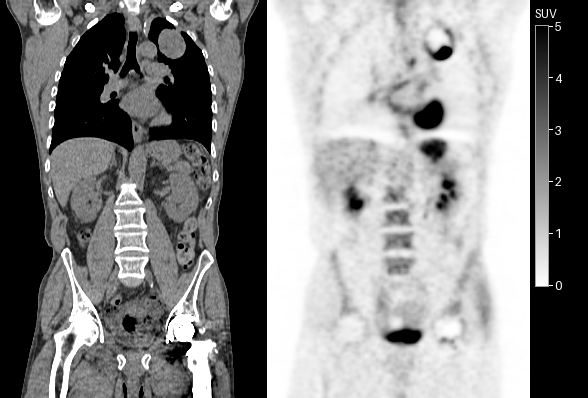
18F-FDG PET/CT, coronal reformat; CT on the left, PET in inverted gray scale on the right.
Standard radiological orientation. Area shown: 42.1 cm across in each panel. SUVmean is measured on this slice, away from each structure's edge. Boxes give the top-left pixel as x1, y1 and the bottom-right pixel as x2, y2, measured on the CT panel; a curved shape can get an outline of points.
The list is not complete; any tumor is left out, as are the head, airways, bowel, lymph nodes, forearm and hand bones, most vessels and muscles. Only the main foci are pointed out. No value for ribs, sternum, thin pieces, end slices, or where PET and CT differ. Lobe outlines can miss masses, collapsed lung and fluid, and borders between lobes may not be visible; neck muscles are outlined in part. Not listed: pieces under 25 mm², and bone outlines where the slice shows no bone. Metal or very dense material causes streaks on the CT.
The plane lies in the middle of the trunk.
The left adrenal gland is at x1=150 y1=160 x2=156 y2=164. The right adrenal gland is at x1=108 y1=154 x2=116 y2=168. The urinary bladder is at x1=113 y1=329 x2=153 y2=346, peak above SUV 5, the top of the scale. Left kidney, x1=164 y1=173 x2=197 y2=221, SUVmean 2.8, well above the liver. Right kidney x1=71 y1=176 x2=100 y2=221 and x1=101 y1=176 x2=105 y2=177: SUVmean 2.9, well above the liver. Liver, x1=51 y1=137 x2=114 y2=206, SUVmean 1.4. Left lower lobe x1=150 y1=101 x2=210 y2=149: SUVmean 0.4, well below the liver. The right lower lobe is at x1=50 y1=101 x2=133 y2=151, SUVmean 0.4, well below the liver. Right middle lobe: x1=64 y1=92 x2=100 y2=106. Left upper lobe x1=156 y1=34 x2=210 y2=104 and x1=148 y1=19 x2=173 y2=44: SUVmean 0.4, well below the liver. Right upper lobe x1=56 y1=13 x2=124 y2=104: SUVmean 0.4, well below the liver. Pancreas: x1=181 y1=161 x2=189 y2=170. The stomach is at x1=150 y1=141 x2=180 y2=164, SUVmean 4.1, well above the liver. The myocardium is at x1=154 y1=113 x2=169 y2=125, peak above SUV 5, the top of the scale. Left atrium x1=121 y1=88 x2=155 y2=115: SUVmean 1.8, above the liver. Aorta, x1=128 y1=145 x2=145 y2=177 and x1=140 y1=43 x2=156 y2=55, SUVmean 1.1, below the liver. Left iliac vein at x1=145 y1=268 x2=152 y2=282 and x1=158 y1=291 x2=163 y2=299. Right iliac vein x1=106 y1=270 x2=117 y2=297: SUVmean 1.0, below the liver. Pulmonary artery x1=106 y1=81 x2=125 y2=93 and x1=146 y1=64 x2=159 y2=76: SUVmean 0.9, below the liver. Left gluteus medius, x1=206 y1=265 x2=222 y2=326, SUVmean 1.6. Right gluteus medius, x1=40 y1=259 x2=64 y2=329, SUVmean 0.6. Left gluteus minimus x1=196 y1=278 x2=206 y2=326: SUVmean 0.8. Right gluteus minimus x1=54 y1=274 x2=72 y2=324: SUVmean 0.8. Left iliopsoas, outline 148,201 154,208 166,233 175,263 175,277 180,278 184,272 188,272 196,265 191,281 178,298 178,301 171,307 167,305 167,302 164,301 160,294 159,285 150,264 148,223 145,219, SUVmean 0.6. Right iliopsoas, x1=73 y1=197 x2=114 y2=301, SUVmean 0.6. Left hip bone, outline 203,250 210,253 210,256 213,257 213,262 204,270 196,287 194,307 197,320 196,322 194,320 191,322 179,322 171,330 172,339 165,341 165,325 169,314 192,281, SUVmean 1.3. Left pubic bone: x1=141 y1=353 x2=149 y2=369. Right ilium and acetabulum, outline 64,248 67,248 70,252 70,262 72,263 74,277 92,304 100,321 102,343 99,341 99,336 97,337 95,330 86,322 73,322 70,318 73,311 73,287 61,254, SUVmean 1.2. The right pubic bone is at x1=117 y1=355 x2=124 y2=369. Left clavicle at x1=170 y1=2 x2=181 y2=12. The right clavicle is at x1=85 y1=4 x2=93 y2=12. Left femur, x1=173 y1=321 x2=214 y2=397, SUVmean 0.4. The right femur is at x1=49 y1=319 x2=97 y2=397, SUVmean 0.6. Left humerus x1=210 y1=0 x2=231 y2=20: SUVmean 0.3. Right humerus x1=34 y1=0 x2=59 y2=25: SUVmean 0.3. Vertebrae (parts of five levels), x1=125 y1=0 x2=139 y2=10 and x1=115 y1=184 x2=141 y2=204 and x1=113 y1=208 x2=145 y2=228 and x1=115 y1=231 x2=147 y2=252 and x1=115 y1=257 x2=147 y2=277, SUVmean 2.5. The right ribs are at x1=87 y1=19 x2=97 y2=27 and x1=71 y1=36 x2=79 y2=46 and x1=60 y1=56 x2=65 y2=65 and x1=54 y1=71 x2=59 y2=80 and x1=52 y1=86 x2=56 y2=95 and x1=49 y1=101 x2=55 y2=110 and x1=49 y1=116 x2=53 y2=129 and x1=47 y1=135 x2=50 y2=147 and x1=45 y1=160 x2=48 y2=170 and x1=48 y1=186 x2=51 y2=196. The left ribs are at x1=167 y1=17 x2=175 y2=25 and x1=187 y1=32 x2=194 y2=40 and x1=202 y1=49 x2=206 y2=57 and x1=207 y1=66 x2=213 y2=74 and x1=211 y1=84 x2=214 y2=93 and x1=211 y1=101 x2=215 y2=112 and x1=211 y1=120 x2=215 y2=130 and x1=211 y1=143 x2=214 y2=157 and x1=214 y1=169 x2=217 y2=179 and x1=206 y1=197 x2=210 y2=207.
Increased uptake in or close to the left kidney lies at x1=170 y1=193 x2=179 y2=207 and x1=175 y1=180 x2=186 y2=196; highest among them: peak above SUV 5, the top of the scale. On PET there is increased uptake at x1=81 y1=193 x2=95 y2=209, in or next to the right kidney (peak above SUV 5, the top of the scale).
A focus of increased uptake lies in the chest, left of the midline, next to the left upper lobe, at x1=159 y1=45 x2=185 y2=59; peak above SUV 5, the top of the scale. A focus of increased uptake lies in the chest, left of the midline, next to the aorta and the pulmonary artery, at x1=141 y1=58 x2=147 y2=65; peak SUV 3.7 in this picture. A focus of increased uptake lies in the chest, left of the midline, at x1=178 y1=30 x2=184 y2=37; peak SUV 3.3 in this picture.